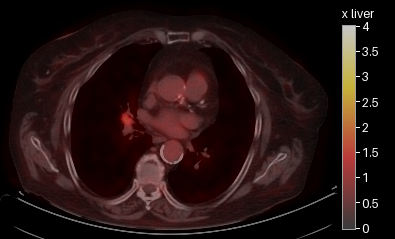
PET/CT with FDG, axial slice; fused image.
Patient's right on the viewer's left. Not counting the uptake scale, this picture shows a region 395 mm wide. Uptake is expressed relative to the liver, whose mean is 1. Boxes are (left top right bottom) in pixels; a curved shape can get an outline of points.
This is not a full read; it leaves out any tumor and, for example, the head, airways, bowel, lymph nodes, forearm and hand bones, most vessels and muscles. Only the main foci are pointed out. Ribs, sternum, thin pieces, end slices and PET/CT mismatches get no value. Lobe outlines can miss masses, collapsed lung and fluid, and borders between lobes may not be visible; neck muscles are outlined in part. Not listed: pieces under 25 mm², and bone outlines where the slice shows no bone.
Thoracic level.
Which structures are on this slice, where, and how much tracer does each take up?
[{"structure": "left lower lobe", "location": "(169 137 251 202)", "uptake": "mean uptake 0.3 times the liver's"}, {"structure": "right lower lobe", "location": "(71 114 151 195)", "uptake": "mean uptake 0.2 times the liver's"}, {"structure": "right middle lobe", "location": "(74 67 141 120)", "uptake": "mean uptake 0.2 times the liver's"}, {"structure": "left upper lobe", "location": "(195 48 255 143)", "uptake": "mean uptake 0.2 times the liver's"}, {"structure": "right upper lobe", "location": "(101 44 160 81)", "uptake": "mean uptake 0.2 times the liver's"}, {"structure": "left atrium", "location": "(155 110 188 133)"}, {"structure": "aorta", "location": "(157 78 184 101) and (160 140 183 163)", "uptake": "mean uptake 0.7 times the liver's"}, {"structure": "junction of the right ventricular outflow tract and the main pulmonary artery", "location": "(187 72 205 99)"}, {"structure": "left deep back muscles", "location": "(152 201 181 217)", "uptake": "mean uptake 0.4 times the liver's"}, {"structure": "right deep back muscles", "location": "(117 199 142 212)", "uptake": "mean uptake 0.4 times the liver's"}, {"structure": "left scapula", "location": "(256 154 285 180)"}, {"structure": "right scapula", "location": "(31 137 56 170)"}, {"structure": "sternum", "location": "(165 32 189 43)"}, {"structure": "vertebrae (parts of two levels)", "location": "(137 156 161 185) and (144 178 157 184) and (137 187 143 195) and (153 187 160 195) and (138 195 158 204)"}, {"structure": "right ribs", "location": "(87 57 107 76) and (69 87 77 101) and (64 114 69 134) and (66 154 78 186) and (108 180 137 204)"}, {"structure": "left ribs", "location": "(233 60 245 74) and (250 88 259 103) and (255 118 260 137) and outline 249,155 252,155 252,157 241,181 223,201 218,203 229,192 231,185 and (161 183 187 209)"}]